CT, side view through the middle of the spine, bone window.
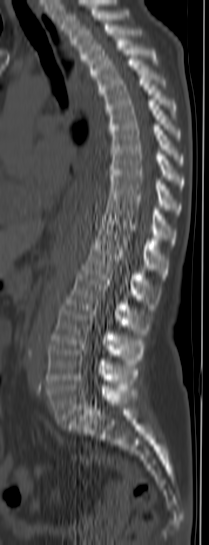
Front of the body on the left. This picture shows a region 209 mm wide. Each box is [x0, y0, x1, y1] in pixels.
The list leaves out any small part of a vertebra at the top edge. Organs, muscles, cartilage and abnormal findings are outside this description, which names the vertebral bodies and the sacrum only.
The vertebral bodies shown are:
C7: [45, 0, 53, 9] (cut by the top edge)
T1: [54, 9, 66, 24]
T2: [66, 20, 84, 36]
T3: [75, 35, 95, 55]
T4: [87, 50, 107, 71]
T5: [96, 68, 120, 86]
T6: [104, 85, 128, 105]
T7: [110, 105, 135, 129]
T8: [113, 125, 140, 149]
T9: [112, 150, 141, 174]
T10: [110, 175, 141, 194]
T11: [106, 198, 138, 224]
T12: [96, 223, 129, 250]
L1: [85, 245, 119, 279]
L2: [68, 275, 105, 309]
L3: [54, 310, 91, 344]
L4: [48, 349, 82, 379]
L5: [49, 385, 86, 419]
Sacrum and coccyx: [68, 405, 182, 539]